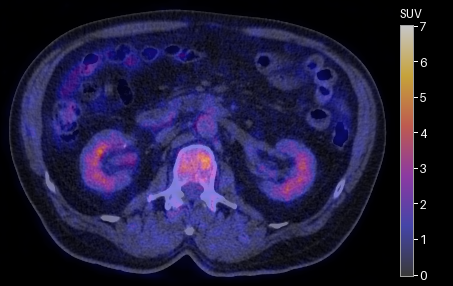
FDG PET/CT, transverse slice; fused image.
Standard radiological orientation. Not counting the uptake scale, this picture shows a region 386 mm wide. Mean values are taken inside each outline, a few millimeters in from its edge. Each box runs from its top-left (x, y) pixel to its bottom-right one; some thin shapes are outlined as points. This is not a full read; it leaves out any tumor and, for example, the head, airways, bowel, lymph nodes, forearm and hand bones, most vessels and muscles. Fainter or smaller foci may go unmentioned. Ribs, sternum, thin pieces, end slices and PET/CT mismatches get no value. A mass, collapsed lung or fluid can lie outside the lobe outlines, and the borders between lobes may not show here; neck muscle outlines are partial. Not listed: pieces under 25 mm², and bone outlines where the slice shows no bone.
Abdominal level.
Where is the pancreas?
At (167, 96) to (192, 113).
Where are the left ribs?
At (335, 177) to (345, 196) and (270, 222) to (286, 227).
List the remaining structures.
Inferior vena cava: (156, 130) to (168, 139)
Right deep back muscles: (118, 205) to (183, 252); SUVmean 1.0
Right ribs: (46, 171) to (54, 190) and (101, 216) to (118, 221)
Left psoas: (220, 163) to (232, 192); SUVmean 1.2
Aorta: (196, 114) to (217, 136); SUVmean 1.8
Right kidney: (79, 130) to (135, 190); SUVmean 2.4
Vertebrae (parts of two levels): outline (189, 145) (205, 145) (211, 150) (215, 160) (212, 189) (235, 207) (218, 201) (215, 209) (210, 209) (200, 196) (204, 192) (203, 185) (192, 179) (180, 185) (183, 195) (168, 209) (163, 196) (150, 199) (150, 196) (172, 186) (176, 157) and (186, 228) to (192, 233); SUVmean 2.8
Right psoas: (153, 167) to (165, 187)
Left deep back muscles: (198, 208) to (260, 258); SUVmean 1.0
Left kidney: (261, 139) to (316, 199); SUVmean 2.5
On PET there is increased uptake at (98, 149) to (101, 155), in or next to the right kidney (peak SUV 4.7 in this picture).